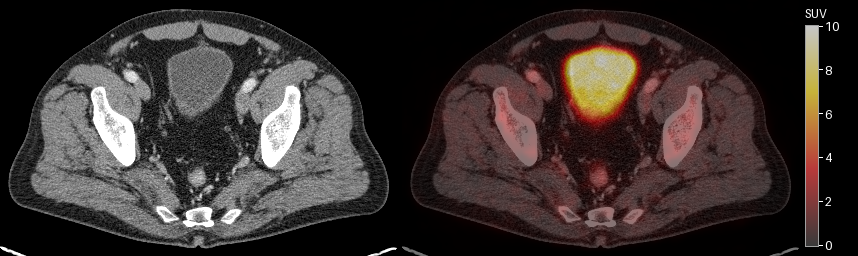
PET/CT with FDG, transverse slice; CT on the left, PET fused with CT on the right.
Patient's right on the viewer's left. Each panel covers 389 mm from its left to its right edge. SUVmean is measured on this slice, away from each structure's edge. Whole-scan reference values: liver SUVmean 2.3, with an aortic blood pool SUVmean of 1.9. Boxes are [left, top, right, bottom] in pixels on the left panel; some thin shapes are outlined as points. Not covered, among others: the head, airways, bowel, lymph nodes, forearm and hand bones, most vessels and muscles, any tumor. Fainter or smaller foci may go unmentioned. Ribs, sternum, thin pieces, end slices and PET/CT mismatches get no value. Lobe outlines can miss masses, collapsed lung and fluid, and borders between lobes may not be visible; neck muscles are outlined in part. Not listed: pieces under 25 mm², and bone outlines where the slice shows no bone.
Pelvis.
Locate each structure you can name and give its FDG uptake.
On this slice:
Urinary bladder: [168, 47, 231, 113]; peak SUV 9.9 in this picture
Left external iliac artery: [243, 77, 257, 90]
Right external iliac artery: [124, 71, 137, 81]
Left external iliac vein: [235, 88, 250, 113]
Right external iliac vein: [135, 80, 150, 99]
Left gluteus maximus: outline 354,163 365,177 365,187 356,195 294,208 250,230 237,227 244,212 250,211 281,186 322,176; SUVmean 0.5
Right gluteus maximus: outline 46,159 61,171 130,192 153,211 159,220 159,228 143,230 109,211 44,195 35,185 34,177; SUVmean 0.5
Left gluteus medius: [284, 94, 356, 178]; SUVmean 0.6
Right gluteus medius: [41, 103, 86, 168]; SUVmean 0.7
Left gluteus minimus: [292, 88, 320, 154]; SUVmean 0.7
Right gluteus minimus: outline 74,94 82,97 88,124 108,149 111,159 92,150 70,119 67,102; SUVmean 0.7
Left iliopsoas: [251, 63, 301, 118]; SUVmean 0.8
Right iliopsoas: [82, 66, 139, 116]; SUVmean 0.9
Left ilium: [261, 86, 299, 167]; SUVmean 1.6
Right ilium: [90, 86, 134, 165]; SUVmean 1.4
Sacrum: [184, 208, 213, 225] and [156, 206, 177, 221] and [222, 209, 239, 222]; SUVmean 0.9